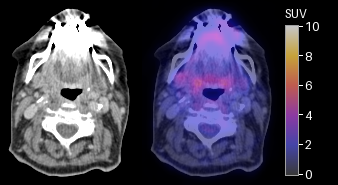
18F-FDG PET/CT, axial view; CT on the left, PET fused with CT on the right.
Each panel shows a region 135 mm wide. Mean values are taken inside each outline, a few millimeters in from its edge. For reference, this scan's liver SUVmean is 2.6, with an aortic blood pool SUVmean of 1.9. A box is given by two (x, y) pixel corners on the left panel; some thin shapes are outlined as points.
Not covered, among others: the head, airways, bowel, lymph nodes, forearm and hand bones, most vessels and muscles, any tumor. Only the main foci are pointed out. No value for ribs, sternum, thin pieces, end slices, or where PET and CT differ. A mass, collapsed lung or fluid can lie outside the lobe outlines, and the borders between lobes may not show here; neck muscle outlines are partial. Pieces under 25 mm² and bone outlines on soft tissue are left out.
Level of the upper cervical spine.
Anatomy and uptake:
- Cervical vertebra: (43, 109)-(93, 148)
There is a focus of increased uptake at the level of the upper neck, near the midline, in front of the spine (peak SUV 4.7 in this picture), at (48, 75)-(89, 92). Focal uptake at the level of the upper neck, right of the midline, in front of the spine, at (35, 74)-(44, 80): peak SUV 4.0 in this picture.